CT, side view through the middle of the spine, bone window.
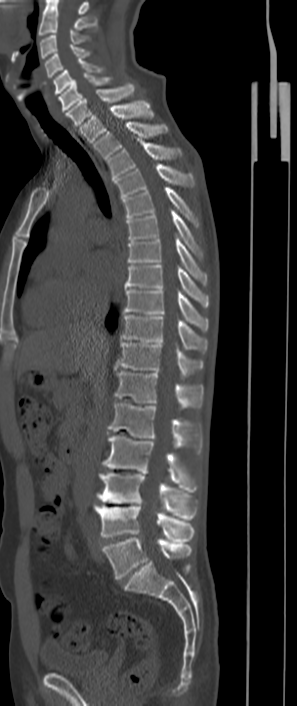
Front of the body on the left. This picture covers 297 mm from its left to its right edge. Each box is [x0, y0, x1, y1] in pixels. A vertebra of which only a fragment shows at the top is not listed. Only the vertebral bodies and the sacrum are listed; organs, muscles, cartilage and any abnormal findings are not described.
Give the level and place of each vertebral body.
Vertebral bodies, top to bottom:
- C2: [39, 0, 58, 34] (only partly shown)
- C3: [40, 38, 56, 54]
- C4: [45, 58, 61, 75]
- C5: [56, 74, 70, 89]
- C6: [61, 87, 79, 107]
- C7: [68, 101, 88, 122]
- T1: [81, 118, 104, 140]
- T2: [95, 134, 119, 156]
- T3: [107, 153, 132, 174]
- T4: [117, 171, 144, 194]
- T5: [125, 194, 153, 215]
- T6: [129, 216, 157, 238]
- T7: [129, 242, 159, 262]
- T8: [128, 265, 161, 287]
- T9: [127, 291, 162, 313]
- T10: [125, 317, 162, 341]
- T11: [122, 342, 159, 370]
- T12: [118, 373, 156, 402]
- L1: [113, 403, 154, 438]
- L2: [106, 436, 152, 470]
- L3: [103, 474, 141, 503]
- L4: [99, 507, 138, 536]
- L5: [105, 537, 144, 577]
- Sacrum and coccyx: [124, 561, 198, 696]